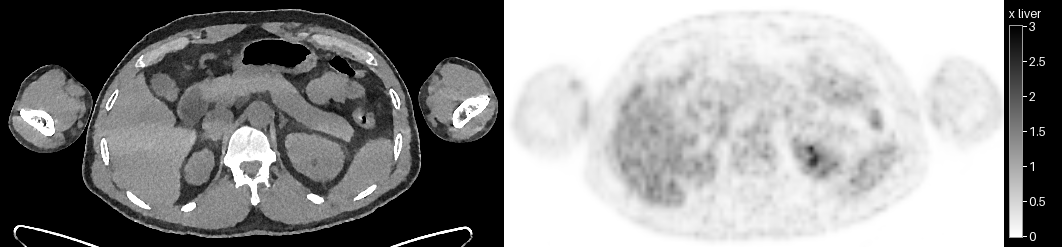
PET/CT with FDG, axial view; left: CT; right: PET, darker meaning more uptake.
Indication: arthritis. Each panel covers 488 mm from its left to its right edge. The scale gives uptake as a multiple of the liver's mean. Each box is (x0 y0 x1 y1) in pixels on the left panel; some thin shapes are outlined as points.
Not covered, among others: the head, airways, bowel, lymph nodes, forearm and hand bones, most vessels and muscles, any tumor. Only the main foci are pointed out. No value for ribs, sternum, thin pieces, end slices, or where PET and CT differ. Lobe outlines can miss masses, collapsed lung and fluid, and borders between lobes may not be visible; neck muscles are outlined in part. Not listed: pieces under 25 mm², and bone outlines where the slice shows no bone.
The slice passes through the abdomen.
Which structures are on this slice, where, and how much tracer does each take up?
The left adrenal gland is at (280 112 288 127). The right adrenal gland is at (203 135 217 140). Gallbladder: (154 75 171 92). The left kidney is at (286 131 346 181), mean uptake 1.1 times the liver's. Right kidney (181 147 214 186): mean uptake 1.0 times the liver's. The liver is at (108 76 193 204), here 1.0 times the whole liver's mean. The pancreas is at outline 237,70 279,72 310,105 345,118 352,128 351,137 339,137 301,123 260,83 253,83 231,101 207,100 204,85 217,76, mean uptake 0.5 times the liver's. Spleen (335 139 391 195): mean uptake 0.8 times the liver's. The stomach is at (238 38 315 71), mean uptake 0.2 times the liver's. Aorta, (247 102 272 126), mean uptake 0.6 times the liver's. Inferior vena cava (203 108 231 138): mean uptake 0.8 times the liver's. Left deep back muscles (262 179 324 219): mean uptake 0.2 times the liver's. Right deep back muscles (191 182 248 222): mean uptake 0.2 times the liver's. Left humerus, (453 93 489 129), mean uptake 0.2 times the liver's. Right humerus (20 108 54 137): mean uptake 0.2 times the liver's. Vertebrae (parts of two levels), (224 127 275 189) and (240 178 259 204), mean uptake 0.8 times the liver's. Right ribs: (135 56 144 65) and (106 91 118 110) and (100 139 108 164) and (126 191 150 209) and (182 203 196 210). Left ribs: (366 53 376 64) and (389 89 399 108) and (394 134 401 159) and (354 185 375 199) and (307 194 322 202).
Increased uptake in or close to the left kidney lies at (306 154 313 164); peak uptake 2.5 times the liver's mean.